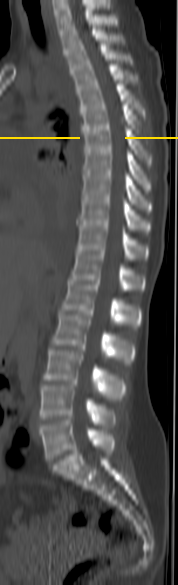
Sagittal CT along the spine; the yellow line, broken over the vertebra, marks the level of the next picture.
The line runs through the body of T7.
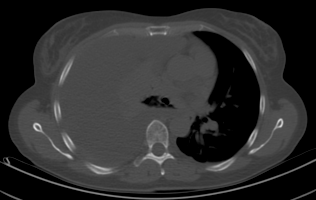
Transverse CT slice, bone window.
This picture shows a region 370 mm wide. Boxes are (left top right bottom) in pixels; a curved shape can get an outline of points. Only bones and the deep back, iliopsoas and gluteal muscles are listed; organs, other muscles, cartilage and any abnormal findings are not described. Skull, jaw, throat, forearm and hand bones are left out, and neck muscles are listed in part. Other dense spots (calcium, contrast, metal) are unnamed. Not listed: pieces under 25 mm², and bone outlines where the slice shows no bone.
Structures:
T7 vertebra: (146 120 168 148) and (134 153 173 165)
Left 3rd rib: (201 26 209 29)
Left 4th rib: (243 50 256 71)
Left 5th rib: (260 96 264 114)
Left 6th rib: (247 129 257 147)
Left 7th rib: (206 158 234 170)
Right 3rd rib: (110 30 116 34)
Right 4th rib: (59 58 73 84)
Right 5th rib: (54 102 60 121)
Right 6th rib: (62 133 74 151)
Right 7th rib: (87 164 113 174)
Sternum: (147 25 168 35)
Left scapula: (249 118 283 153)
Right scapula: (33 122 72 158)
Left deep back muscles: (165 162 192 177)
Right deep back muscles: (129 161 158 178)